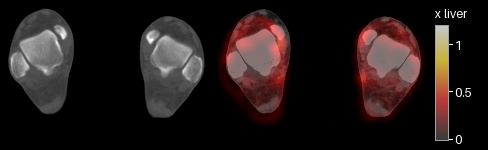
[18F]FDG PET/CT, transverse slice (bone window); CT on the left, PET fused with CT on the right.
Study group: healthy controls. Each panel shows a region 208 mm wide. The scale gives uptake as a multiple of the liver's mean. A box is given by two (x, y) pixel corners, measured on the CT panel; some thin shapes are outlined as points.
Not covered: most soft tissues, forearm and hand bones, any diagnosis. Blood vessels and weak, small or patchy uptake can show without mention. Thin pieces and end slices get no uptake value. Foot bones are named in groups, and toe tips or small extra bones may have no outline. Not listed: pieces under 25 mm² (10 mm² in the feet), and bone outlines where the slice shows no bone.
The slice passes through the ankles or feet.
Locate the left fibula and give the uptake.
At (181, 54)-(202, 82); mean uptake 0.1 times the liver's.
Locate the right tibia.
At (53, 25)-(67, 41).
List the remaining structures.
Right tarsal bones: (19, 29)-(63, 74); mean uptake 0.1 times the liver's
Left tibia: (145, 30)-(160, 48)
Right fibula: (10, 51)-(30, 77); mean uptake 0.1 times the liver's
Left tarsal bones: (149, 34)-(193, 76); mean uptake 0.1 times the liver's